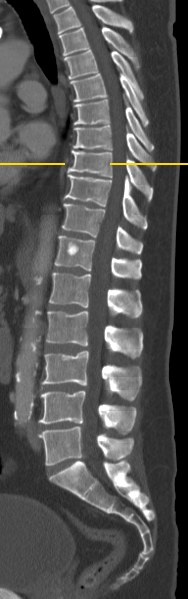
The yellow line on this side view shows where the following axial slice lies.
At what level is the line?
The line runs through the body of T9.
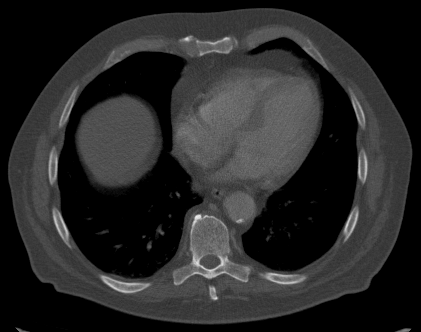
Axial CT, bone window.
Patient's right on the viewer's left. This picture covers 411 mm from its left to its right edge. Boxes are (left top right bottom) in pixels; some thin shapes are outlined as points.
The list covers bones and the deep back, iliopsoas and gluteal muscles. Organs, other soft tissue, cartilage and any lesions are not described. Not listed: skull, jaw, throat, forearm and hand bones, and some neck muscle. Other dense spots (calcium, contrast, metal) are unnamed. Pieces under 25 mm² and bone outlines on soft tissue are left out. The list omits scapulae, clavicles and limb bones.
The part of T8 is at (210 288 217 299). The T9 vertebra is at (173 214 248 284). The left 5th rib is at outline 296,32 302,32 308,36 309,42 322,57 326,67 293,41. Left 6th rib at (349 88 365 127). Left 7th rib: (358 149 366 182). The left 8th rib is at (344 205 358 241). The left 9th rib is at (267 272 306 284) and (244 266 255 272) and (258 272 265 279). Right 5th rib: (105 51 118 67). Right 6th rib: (59 85 78 125). Right 7th rib: (49 146 57 182). The right 8th rib is at (53 206 69 247). Right 9th rib: (99 274 148 291). The sternum is at (197 38 231 54). Left deep back muscles at (216 277 266 295). The right deep back muscles are at (156 277 206 298).